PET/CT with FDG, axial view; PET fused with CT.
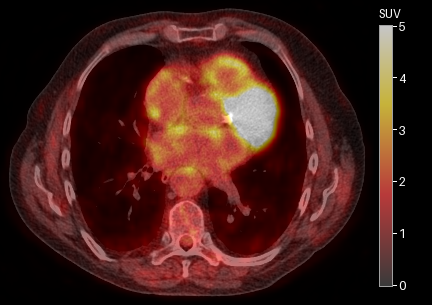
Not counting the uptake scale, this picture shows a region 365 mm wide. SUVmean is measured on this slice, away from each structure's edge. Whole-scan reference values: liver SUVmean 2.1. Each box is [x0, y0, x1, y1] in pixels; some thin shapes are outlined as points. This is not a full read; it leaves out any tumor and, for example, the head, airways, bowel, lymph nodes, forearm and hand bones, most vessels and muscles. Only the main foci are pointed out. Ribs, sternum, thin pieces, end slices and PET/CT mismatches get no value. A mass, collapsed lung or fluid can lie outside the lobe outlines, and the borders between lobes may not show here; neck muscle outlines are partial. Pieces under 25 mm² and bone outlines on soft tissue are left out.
Thoracic level.
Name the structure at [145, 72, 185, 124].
Right atrium, SUVmean 2.3, similar to the liver.
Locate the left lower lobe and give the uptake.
At [209, 181, 298, 254]; SUVmean 0.8, well below the liver.
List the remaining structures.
Right lower lobe: [75, 150, 164, 252]; SUVmean 0.6, well below the liver
Aorta: [185, 93, 219, 123] and [171, 167, 202, 197]; SUVmean 2.0, similar to the liver
Right deep back muscles: [135, 259, 181, 280]; SUVmean 1.3
Myocardium: [226, 85, 274, 140]; above SUV 5, the top of the scale
Right scapula: [34, 168, 60, 213]
Left ribs: [275, 48, 302, 98] and [306, 121, 312, 138] and [309, 153, 317, 174] and [299, 187, 309, 215] and outline 206,233 217,249 232,258 254,258 279,249 264,263 228,264 219,260 204,243
Left scapula: [311, 170, 338, 219]
Sternum: [177, 28, 216, 40]
Left upper lobe: [232, 42, 305, 197]; SUVmean 0.5, well below the liver
Right middle lobe: [71, 45, 162, 177]; SUVmean 0.4, well below the liver
Vertebrae (parts of two levels): [152, 201, 218, 264] and [183, 259, 190, 275]; SUVmean 1.6
Left deep back muscles: [191, 259, 233, 280]; SUVmean 1.3
Right ventricle: [183, 52, 258, 100]; SUVmean 2.8, above the liver
Left atrium: [157, 125, 244, 171]; SUVmean 2.1, similar to the liver
Right ribs: [77, 53, 104, 89] and [63, 113, 70, 135] and [62, 148, 69, 167] and [65, 180, 74, 204] and [82, 230, 114, 260] and [151, 233, 168, 256]